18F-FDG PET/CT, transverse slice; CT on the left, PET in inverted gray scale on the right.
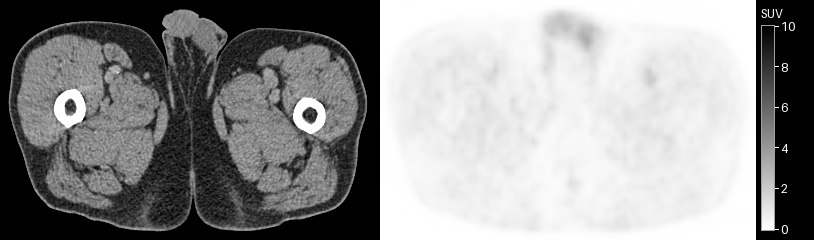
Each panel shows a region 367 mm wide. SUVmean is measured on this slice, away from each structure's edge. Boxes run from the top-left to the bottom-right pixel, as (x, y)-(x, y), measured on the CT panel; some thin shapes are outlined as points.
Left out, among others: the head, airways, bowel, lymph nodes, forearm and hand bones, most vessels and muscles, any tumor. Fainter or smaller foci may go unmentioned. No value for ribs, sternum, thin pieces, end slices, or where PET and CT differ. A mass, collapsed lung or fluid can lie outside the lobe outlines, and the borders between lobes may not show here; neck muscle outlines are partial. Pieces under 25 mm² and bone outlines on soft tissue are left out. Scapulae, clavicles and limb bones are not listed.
Level of the upper thighs, below the pelvic bones.
Outlined structures:
Left gluteus maximus: (274, 153)-(333, 207); SUVmean 0.6
Right gluteus maximus: (55, 169)-(74, 193)